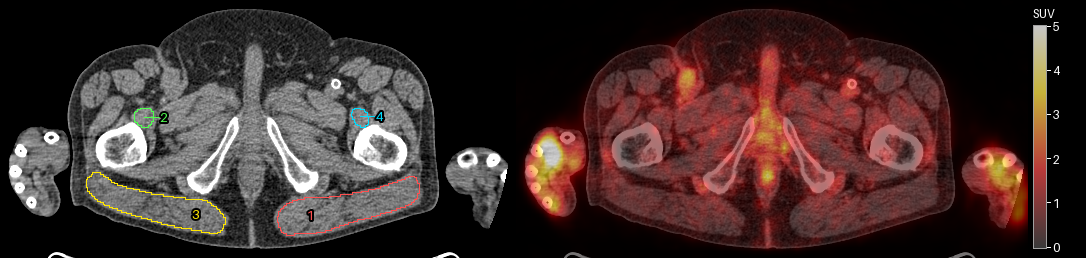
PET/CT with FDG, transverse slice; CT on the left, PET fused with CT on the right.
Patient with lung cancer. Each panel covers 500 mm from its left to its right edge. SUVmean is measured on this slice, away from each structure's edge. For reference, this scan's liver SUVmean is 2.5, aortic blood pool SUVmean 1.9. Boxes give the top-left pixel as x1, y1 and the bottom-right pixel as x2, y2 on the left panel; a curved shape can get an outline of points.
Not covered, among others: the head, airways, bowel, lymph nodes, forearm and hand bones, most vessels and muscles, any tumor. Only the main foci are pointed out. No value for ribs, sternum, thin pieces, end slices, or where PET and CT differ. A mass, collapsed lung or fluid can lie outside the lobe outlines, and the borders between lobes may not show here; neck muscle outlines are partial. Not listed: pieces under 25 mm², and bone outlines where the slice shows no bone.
The slice passes through the pelvis.
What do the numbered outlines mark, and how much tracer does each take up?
1: left gluteus maximus, mean SUV 0.6
2: right iliopsoas muscle, mean SUV 0.9
3: right gluteus maximus, mean SUV 0.7
4: left iliopsoas muscle, mean SUV 1.2
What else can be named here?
Left ischiopubic ramus and ischium: outline 268,117 276,123 288,150 309,171 316,172 316,182 308,190 298,191 286,176 280,154 266,127; mean SUV 1.1
Right ischiopubic ramus and ischium: outline 234,117 237,119 236,135 220,163 219,176 210,190 200,193 189,185 188,176 211,158; mean SUV 1.0
Left femur: x1=353 y1=124 x2=406 y2=170; mean SUV 0.8
Right femur: x1=96 y1=122 x2=146 y2=168; mean SUV 0.6
There is a focus of increased uptake in or next to an elbow, forearm or hand (peak above the display maximum of SUV 5), at x1=24 y1=139 x2=44 y2=168.